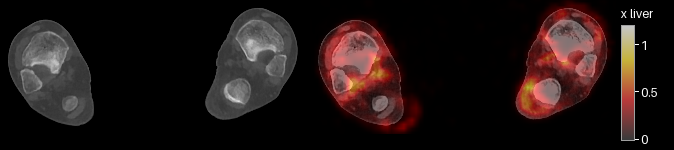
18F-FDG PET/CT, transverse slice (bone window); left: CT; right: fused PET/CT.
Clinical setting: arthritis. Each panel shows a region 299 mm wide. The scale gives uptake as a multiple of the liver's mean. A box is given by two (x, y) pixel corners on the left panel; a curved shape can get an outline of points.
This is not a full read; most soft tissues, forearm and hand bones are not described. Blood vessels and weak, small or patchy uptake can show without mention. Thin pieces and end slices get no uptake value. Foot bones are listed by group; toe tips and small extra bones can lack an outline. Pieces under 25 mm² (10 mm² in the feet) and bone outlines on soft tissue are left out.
Ankle or foot level.
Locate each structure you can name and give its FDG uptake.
[{"structure": "left fibula", "location": "(266, 52)-(286, 76)", "uptake": "about 0.2 x liver"}, {"structure": "right fibula", "location": "(20, 68)-(42, 91)", "uptake": "about 0.2 x liver"}, {"structure": "left tibia", "location": "(236, 19)-(283, 62)", "uptake": "about 0.1 x liver"}, {"structure": "right tibia", "location": "(21, 31)-(68, 76)", "uptake": "about 0.2 x liver"}, {"structure": "left tarsal bones", "location": "(223, 79)-(249, 105)", "uptake": "about 0.1 x liver"}, {"structure": "right tarsal bones", "location": "(64, 97)-(77, 110)"}]